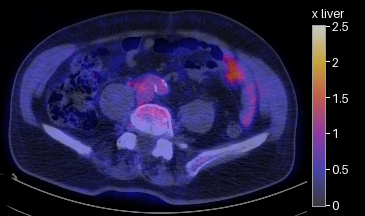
PET/CT with FDG, transverse slice; PET fused with CT.
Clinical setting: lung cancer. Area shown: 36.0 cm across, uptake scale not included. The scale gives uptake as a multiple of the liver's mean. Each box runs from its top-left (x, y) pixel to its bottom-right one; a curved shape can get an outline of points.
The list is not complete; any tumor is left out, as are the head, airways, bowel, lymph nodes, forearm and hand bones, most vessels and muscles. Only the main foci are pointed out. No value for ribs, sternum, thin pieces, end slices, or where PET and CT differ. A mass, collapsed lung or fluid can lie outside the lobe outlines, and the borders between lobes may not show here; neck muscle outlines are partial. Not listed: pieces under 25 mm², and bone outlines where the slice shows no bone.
Level of the iliac crests.
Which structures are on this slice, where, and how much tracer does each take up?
Structures:
- Left common iliac artery: (157, 84) to (167, 94)
- Right common iliac artery: (143, 74) to (161, 90)
- Right common iliac vein: (138, 88) to (143, 98)
- Inferior vena cava: (145, 87) to (152, 99)
- Left deep back muscles: (147, 162) to (185, 185); mean uptake 0.4 times the liver's
- Right deep back muscles: (92, 145) to (136, 178); mean uptake 0.3 times the liver's
- Left psoas: (179, 101) to (212, 132); mean uptake 0.4 times the liver's
- Right psoas: (101, 85) to (133, 120); mean uptake 0.4 times the liver's
- Left ilium: outline (265, 134) (264, 140) (257, 146) (217, 157) (203, 165) (194, 175) (187, 169) (187, 163) (204, 152); mean uptake 0.6 times the liver's
- Right ilium: outline (45, 126) (57, 129) (89, 150) (86, 149) (82, 153) (77, 151) (51, 136) (45, 130)
- Vertebrae (parts of two levels): (130, 104) to (172, 134) and (122, 138) to (134, 148) and (117, 141) to (122, 147) and (154, 144) to (164, 155); mean uptake 0.8 times the liver's